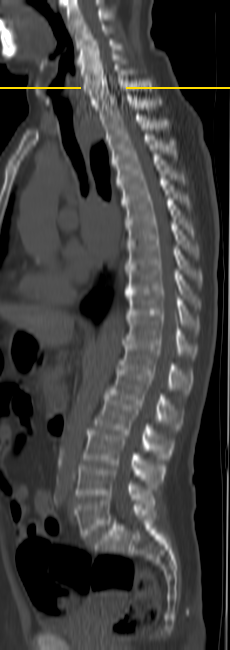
The yellow line on this side view shows where the following axial slice lies.
The slice is at C7.
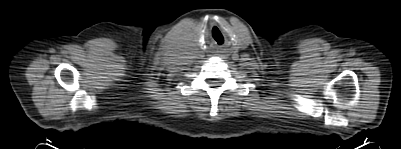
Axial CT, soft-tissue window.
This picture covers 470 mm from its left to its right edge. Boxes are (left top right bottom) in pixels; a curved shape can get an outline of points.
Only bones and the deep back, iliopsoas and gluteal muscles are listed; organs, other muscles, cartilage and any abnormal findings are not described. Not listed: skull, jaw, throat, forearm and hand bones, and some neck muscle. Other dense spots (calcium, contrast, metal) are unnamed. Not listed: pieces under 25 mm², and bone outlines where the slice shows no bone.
[{"structure": "part of C6", "location": "(209 57 220 62)"}, {"structure": "C7 vertebra", "location": "outline 208,62 224,64 230,71 231,78 242,76 235,81 233,88 225,89 219,94 215,114 210,114 212,104 207,91 196,88 192,84 194,79 186,75 198,75"}, {"structure": "part of T1", "location": "(234 84 248 94) and (181 85 195 94)"}, {"structure": "left clavicle", "location": "(297 98 322 116)"}, {"structure": "left humerus", "location": "(325 70 359 109)"}, {"structure": "right humerus", "location": "(55 63 80 91)"}, {"structure": "left scapula", "location": "(325 109 346 125)"}, {"structure": "right scapula", "location": "(71 91 91 108)"}, {"structure": "left deep back muscles", "location": "(220 92 240 113)"}, {"structure": "right deep back muscles", "location": "(187 92 207 112)"}]